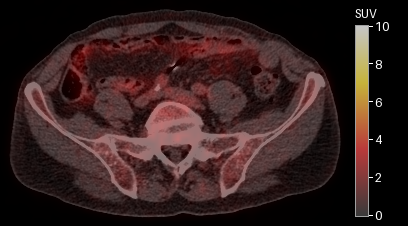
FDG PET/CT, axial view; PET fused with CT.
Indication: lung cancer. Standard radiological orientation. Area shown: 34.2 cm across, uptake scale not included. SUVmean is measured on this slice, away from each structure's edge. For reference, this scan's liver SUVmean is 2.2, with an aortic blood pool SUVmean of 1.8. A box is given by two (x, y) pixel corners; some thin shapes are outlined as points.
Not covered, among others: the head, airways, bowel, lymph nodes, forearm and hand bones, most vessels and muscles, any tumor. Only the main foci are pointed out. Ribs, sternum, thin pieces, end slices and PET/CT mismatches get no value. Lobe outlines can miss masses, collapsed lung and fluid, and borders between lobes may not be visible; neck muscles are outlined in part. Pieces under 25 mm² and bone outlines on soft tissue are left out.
Pelvis.
Left iliac artery: (192, 82)-(206, 93). The right common iliac artery is at (152, 74)-(168, 90). Left iliac vein, (159, 87)-(201, 109), SUVmean about 1.6, below the liver. Right common iliac vein at (135, 91)-(154, 107). The left deep back muscles are at (184, 168)-(215, 198), SUVmean about 0.9. Right deep back muscles (139, 165)-(171, 200): SUVmean about 0.7. The left gluteus maximus is at (244, 176)-(277, 192), SUVmean about 0.5. The right gluteus maximus is at (70, 173)-(114, 200), SUVmean about 0.6. Left gluteus medius, outline (318, 96) (323, 98) (322, 118) (308, 146) (275, 169) (263, 174) (252, 172) (256, 158) (302, 118), SUVmean about 0.6. The right gluteus medius is at outline (27, 110) (34, 111) (62, 138) (94, 156) (105, 167) (105, 175) (89, 174) (50, 155) (33, 137), SUVmean about 0.6. Left psoas, (207, 82)-(245, 117), SUVmean about 0.7. The left iliacus is at outline (298, 84) (302, 84) (300, 98) (285, 120) (263, 130) (247, 130) (241, 126) (247, 119) (283, 107), SUVmean about 0.7. Right psoas, (95, 88)-(129, 120), SUVmean about 0.8. Right iliacus (59, 114)-(105, 135): SUVmean about 0.7. The left ilium is at outline (310, 71) (320, 74) (323, 79) (323, 86) (318, 88) (314, 100) (282, 132) (260, 147) (246, 167) (243, 180) (222, 197) (219, 184) (222, 164) (238, 149) (244, 133) (268, 133) (292, 115) (303, 95), SUVmean about 1.4. Right ilium outline (33, 81) (40, 85) (44, 103) (59, 124) (82, 138) (97, 139) (109, 134) (112, 149) (134, 171) (135, 198) (124, 194) (113, 183) (106, 165) (91, 150) (67, 137) (39, 115) (25, 95) (25, 87): SUVmean about 1.4. The sacrum is at (110, 125)-(243, 177), SUVmean about 1.2. Vertebra (146, 102)-(201, 130): SUVmean about 2.0.